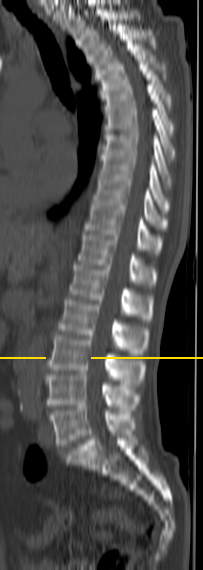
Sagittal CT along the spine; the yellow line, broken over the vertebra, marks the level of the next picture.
The line runs through the body of L3.
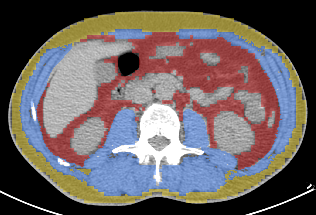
Axial CT, soft-tissue window, with three tissues tinted.
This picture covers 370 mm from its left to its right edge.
Cross-sectional areas at the third lumbar vertebra:
Blue: skeletal muscle, 171 cm²
Yellow: subcutaneous fat, 117 cm²
Red: visceral fat, 140 cm²